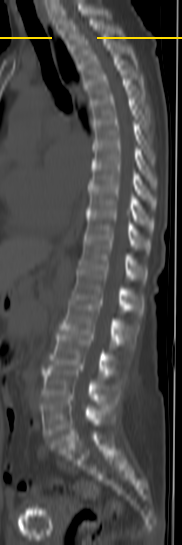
Sagittal CT along the spine; the yellow line, broken over the vertebra, marks the level of the next picture.
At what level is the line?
Level: T2.
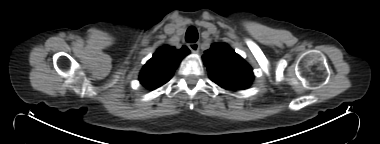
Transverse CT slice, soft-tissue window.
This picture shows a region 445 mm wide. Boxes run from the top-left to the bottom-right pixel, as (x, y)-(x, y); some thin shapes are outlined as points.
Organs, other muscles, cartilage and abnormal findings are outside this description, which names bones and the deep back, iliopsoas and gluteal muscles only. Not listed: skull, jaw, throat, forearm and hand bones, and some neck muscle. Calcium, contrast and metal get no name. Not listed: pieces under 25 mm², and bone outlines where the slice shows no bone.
The T2 vertebra is at (179, 54)-(202, 74) and (186, 88)-(198, 97). Part of T3: (167, 79)-(187, 96) and (196, 80)-(215, 96). Left rib 1 at (235, 48)-(245, 57). Left rib 2 at (254, 66)-(263, 77). The left rib 3 is at outline (210, 82) (218, 85) (227, 92) (251, 88) (257, 89) (257, 91) (245, 97) (237, 97) (216, 90). Right rib 1 at (142, 53)-(151, 64). Right rib 2 at (131, 81)-(139, 88). Right rib 3: outline (174, 77) (176, 77) (177, 80) (157, 96) (144, 100) (142, 99) (145, 95) (161, 87). Left clavicle: outline (250, 42) (260, 50) (267, 60) (269, 64) (267, 75) (263, 72) (250, 48). Right clavicle at (88, 86)-(92, 93). Left humerus at (295, 51)-(329, 88). Right humerus: (53, 51)-(77, 77). Left scapula at (291, 95)-(314, 108) and (275, 62)-(284, 83) and (293, 80)-(297, 84). Left paraspinal muscles: (195, 93)-(215, 107). Right paraspinal muscles at (165, 92)-(187, 107).